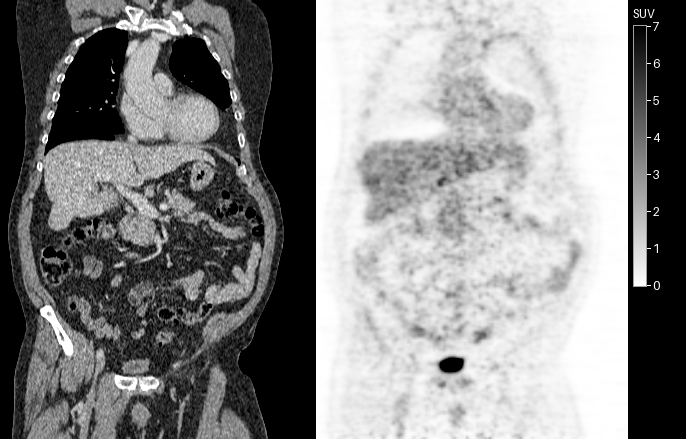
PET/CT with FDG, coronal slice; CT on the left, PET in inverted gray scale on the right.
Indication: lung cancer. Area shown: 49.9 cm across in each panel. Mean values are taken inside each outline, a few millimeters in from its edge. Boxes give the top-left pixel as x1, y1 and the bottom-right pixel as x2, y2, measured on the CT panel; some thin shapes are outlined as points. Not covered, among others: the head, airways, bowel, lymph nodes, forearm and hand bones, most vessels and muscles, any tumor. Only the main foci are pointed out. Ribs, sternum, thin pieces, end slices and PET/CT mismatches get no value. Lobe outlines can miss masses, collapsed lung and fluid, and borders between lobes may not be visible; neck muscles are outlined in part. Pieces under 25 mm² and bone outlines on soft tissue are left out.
The plane lies in the middle of the trunk.
Outlined structures:
Urinary bladder: x1=122 y1=360 x2=148 y2=374; peak above SUV 7, the top of the scale
Liver: x1=44 y1=141 x2=213 y2=230; SUVmean 2.8 outside the foci
Right lower lobe: x1=45 y1=124 x2=114 y2=151; SUVmean 0.3
Right middle lobe: x1=51 y1=92 x2=123 y2=132; SUVmean 0.6
Left upper lobe: x1=169 y1=38 x2=231 y2=110; SUVmean 0.6
Right upper lobe: x1=59 y1=28 x2=126 y2=98; SUVmean 0.4
Pancreas: x1=129 y1=214 x2=154 y2=247 and x1=168 y1=191 x2=194 y2=215; SUVmean 2.2
Stomach: x1=190 y1=159 x2=213 y2=188; SUVmean 2.0
Myocardium: outline 181,92 196,92 212,101 215,105 219,125 217,132 214,132 209,138 201,142 180,142 179,140 172,140 164,132 160,120 168,120 179,133 184,133 190,137 204,135 214,127 214,116 201,100 188,98 176,110 172,110 169,106 169,98; SUVmean 1.9
Right atrium: x1=119 y1=96 x2=160 y2=140; SUVmean 1.9
Left ventricle: x1=159 y1=99 x2=213 y2=136; SUVmean 1.9
Aorta: x1=124 y1=39 x2=162 y2=115; SUVmean 1.8
Right external iliac or femoral artery: x1=96 y1=349 x2=102 y2=357
Right external iliac or femoral vein: x1=96 y1=356 x2=104 y2=372
Inferior vena cava: x1=127 y1=135 x2=137 y2=143
Portal and splenic vein: outline 120,186 132,193 138,193 148,204 153,206 156,210 156,215 152,217 147,213 141,213 135,204 122,194 and x1=94 y1=173 x2=111 y2=181 and x1=159 y1=204 x2=168 y2=209; SUVmean 2.6
Pulmonary artery: x1=154 y1=73 x2=171 y2=93; SUVmean 2.2
Right gluteus medius: x1=37 y1=334 x2=43 y2=344
Right gluteus minimus: x1=44 y1=321 x2=56 y2=354; SUVmean 1.0
Right iliopsoas: x1=59 y1=319 x2=93 y2=391; SUVmean 0.8
Left pubic bone near the pubic tubercle: x1=139 y1=377 x2=157 y2=389; SUVmean 2.4
Right ilium: outline 46,304 50,306 56,320 71,343 72,352 70,355 63,352 63,347 57,339 53,326 40,312 40,308; SUVmean 1.6
Right pubic bone: x1=115 y1=375 x2=135 y2=389; SUVmean 2.2
Left clavicle: x1=173 y1=11 x2=182 y2=22
Right clavicle: x1=126 y1=8 x2=142 y2=23; SUVmean 1.2
Sternum: x1=141 y1=19 x2=175 y2=33
Right ribs: x1=116 y1=21 x2=136 y2=29 and x1=94 y1=28 x2=100 y2=31 and x1=75 y1=38 x2=82 y2=46 and x1=65 y1=54 x2=72 y2=63 and x1=57 y1=75 x2=64 y2=82 and x1=52 y1=92 x2=58 y2=100 and x1=48 y1=111 x2=53 y2=119 and x1=42 y1=133 x2=47 y2=142 and x1=37 y1=161 x2=41 y2=170
Left ribs: x1=175 y1=24 x2=191 y2=35 and x1=204 y1=38 x2=209 y2=44 and x1=213 y1=53 x2=219 y2=61 and x1=222 y1=69 x2=229 y2=78 and x1=230 y1=92 x2=235 y2=100 and x1=235 y1=113 x2=240 y2=119 and x1=238 y1=133 x2=243 y2=145 and x1=244 y1=169 x2=245 y2=173
A focus of increased uptake lies in the liver, at x1=150 y1=152 x2=156 y2=172; peak SUV 4.7 in this picture. There is a focus of increased uptake in the liver (peak SUV 4.4 in this picture), at x1=51 y1=180 x2=53 y2=183.
There is increased uptake outside the named organs at x1=163 y1=332 x2=168 y2=339 (peak SUV 4.4 in this picture).